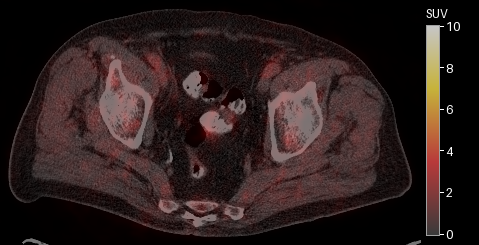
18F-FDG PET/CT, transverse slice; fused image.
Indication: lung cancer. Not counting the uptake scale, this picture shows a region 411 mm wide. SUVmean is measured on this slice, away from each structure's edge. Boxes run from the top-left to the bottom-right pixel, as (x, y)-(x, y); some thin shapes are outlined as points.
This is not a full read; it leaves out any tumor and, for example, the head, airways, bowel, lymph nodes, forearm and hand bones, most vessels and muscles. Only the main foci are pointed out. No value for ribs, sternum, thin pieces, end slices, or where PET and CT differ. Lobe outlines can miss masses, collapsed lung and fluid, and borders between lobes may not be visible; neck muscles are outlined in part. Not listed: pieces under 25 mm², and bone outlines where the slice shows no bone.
Pelvic level.
| Structure | Location | Uptake |
|---|---|---|
| left external iliac artery | (265, 63)-(281, 74) | - |
| right external iliac artery | (148, 54)-(164, 68) | - |
| left external iliac vein | (257, 74)-(270, 93) | - |
| right external iliac vein | (157, 68)-(167, 87) | - |
| left gluteus maximus | (248, 165)-(372, 221) | SUVmean about 0.7 |
| right gluteus maximus | outline (45, 135) (60, 145) (87, 152) (132, 175) (149, 192) (156, 210) (150, 213) (116, 194) (40, 174) (36, 157) (40, 138) | SUVmean about 0.6 |
| left gluteus medius | (301, 95)-(378, 171) | SUVmean about 0.7 |
| right gluteus medius | (40, 66)-(83, 147) | SUVmean about 0.8 |
| left gluteus minimus | outline (338, 89) (349, 92) (343, 125) (321, 153) (304, 159) (305, 152) (324, 127) (331, 98) | SUVmean about 0.8 |
| right gluteus minimus | (76, 63)-(109, 137) | SUVmean about 0.8 |
| left iliopsoas | (273, 61)-(337, 88) | SUVmean about 0.9 |
| right iliopsoas | (100, 41)-(155, 90) | SUVmean about 0.7 |
| left ilium and acetabulum | (268, 81)-(323, 160) | SUVmean about 0.8 |
| right ilium and acetabulum | (99, 60)-(152, 148) | SUVmean about 0.9 |
| sacrum | (182, 202)-(218, 225) and (224, 205)-(243, 219) and (159, 200)-(178, 211) | SUVmean about 0.8 |